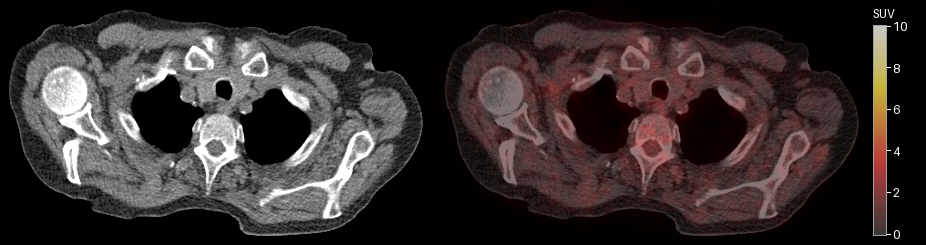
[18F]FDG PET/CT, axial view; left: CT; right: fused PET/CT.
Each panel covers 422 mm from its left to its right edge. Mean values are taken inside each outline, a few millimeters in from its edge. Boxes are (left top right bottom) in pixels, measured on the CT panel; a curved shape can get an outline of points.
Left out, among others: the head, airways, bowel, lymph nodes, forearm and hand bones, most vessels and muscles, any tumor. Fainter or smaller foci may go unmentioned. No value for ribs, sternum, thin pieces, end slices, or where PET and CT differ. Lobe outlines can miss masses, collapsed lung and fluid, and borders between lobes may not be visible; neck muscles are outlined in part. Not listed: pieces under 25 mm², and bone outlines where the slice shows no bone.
The slice passes through the thoracic inlet.
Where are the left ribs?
At (283 89 308 109) and outline 323,126 319,139 306,157 296,165 293,163 289,165 289,158 310,135 and (238 130 243 140).
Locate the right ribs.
At (163 55 170 66) and (137 67 169 89) and (120 114 139 139) and (193 122 198 131).
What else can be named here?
Left upper lobe: (243 90 306 162); SUVmean about 0.3
Right thyroid lobe: (198 73 221 101); SUVmean about 1.3
Left clavicle: (242 51 268 76); SUVmean about 0.9
Right deep back muscles: (174 158 203 190); SUVmean about 0.8
Left deep back muscles: (217 166 245 194); SUVmean about 0.8
Vertebra: (194 117 239 190); SUVmean about 1.7
Left scapula: outline 359,130 370,135 373,147 353,165 351,175 337,197 339,214 323,216 327,193 320,187 309,185 295,192 276,194 332,177 351,137; SUVmean about 1.0
Right upper lobe: (135 78 200 151); SUVmean about 0.3
Right clavicle: (184 46 213 69); SUVmean about 1.1
Left thyroid lobe: (222 73 249 100); SUVmean about 1.1
Right humerus: (42 66 87 117); SUVmean about 0.4
Right scapula: outline 87,102 94,122 108,140 99,145 88,138 82,143 76,160 79,182 75,183 68,177 62,149 76,134 61,123 59,117 78,112; SUVmean about 0.8
Sternum: (202 37 216 55) and (239 43 254 60)